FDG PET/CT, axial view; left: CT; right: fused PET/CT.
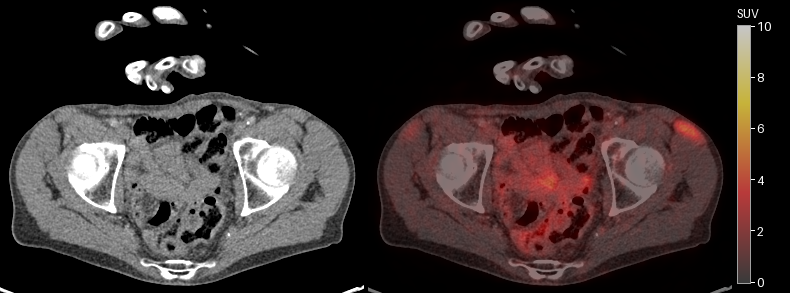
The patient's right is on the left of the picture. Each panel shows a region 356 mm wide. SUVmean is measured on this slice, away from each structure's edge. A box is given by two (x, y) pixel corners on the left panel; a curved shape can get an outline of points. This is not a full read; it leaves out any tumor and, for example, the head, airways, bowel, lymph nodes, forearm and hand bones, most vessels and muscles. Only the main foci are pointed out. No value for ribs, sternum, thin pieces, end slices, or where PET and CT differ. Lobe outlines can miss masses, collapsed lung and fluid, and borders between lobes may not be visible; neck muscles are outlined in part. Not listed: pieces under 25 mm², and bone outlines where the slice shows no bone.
Pelvis.
Left external iliac or femoral artery: (247, 115)-(255, 125). The right external iliac or femoral artery is at (108, 118)-(117, 127). The left external iliac or femoral vein is at (233, 121)-(246, 134). The right external iliac or femoral vein is at (116, 124)-(127, 137). Left gluteus maximus outline (324, 208) (334, 210) (315, 236) (273, 245) (231, 264) (224, 262) (228, 249) (279, 218): mean SUV 0.6. Right gluteus maximus, outline (27, 200) (48, 208) (63, 209) (117, 238) (134, 252) (140, 265) (51, 236) (31, 216), mean SUV 0.6. The left gluteus medius is at (301, 140)-(343, 210), mean SUV 0.7. The right gluteus medius is at (18, 135)-(55, 207), mean SUV 0.7. The left gluteus minimus is at outline (309, 137) (315, 138) (317, 146) (314, 174) (303, 194) (289, 202) (285, 197) (301, 174), mean SUV 0.8. Right gluteus minimus, outline (51, 137) (57, 141) (61, 171) (80, 199) (62, 193) (48, 173) (47, 148), mean SUV 0.9. Left iliopsoas muscle, (248, 114)-(292, 139), mean SUV 1.0. The right iliopsoas muscle is at (65, 112)-(115, 140), mean SUV 0.9. Left iliac bone and acetabulum (233, 137)-(288, 216): mean SUV 0.8. The right iliac bone and acetabulum are at (70, 141)-(124, 213), mean SUV 0.6. Sacrum (141, 260)-(214, 277): mean SUV 0.6. Left femur, (255, 144)-(296, 185), mean SUV 0.4. Right femur at (69, 154)-(92, 176).
Further areas of uptake in the abdomen or pelvis: (312, 125)-(326, 134) and (175, 178)-(185, 187); highest among them: SUV up to 4.6 here.